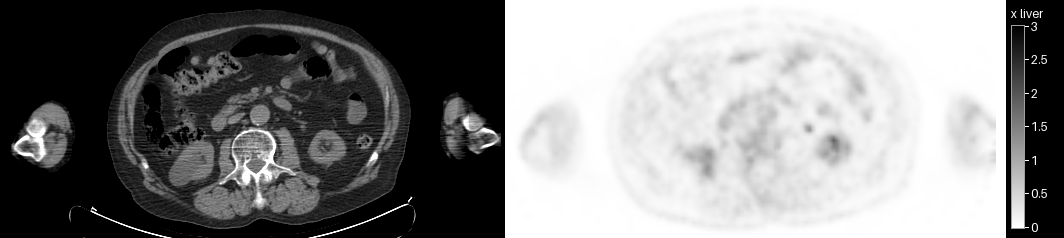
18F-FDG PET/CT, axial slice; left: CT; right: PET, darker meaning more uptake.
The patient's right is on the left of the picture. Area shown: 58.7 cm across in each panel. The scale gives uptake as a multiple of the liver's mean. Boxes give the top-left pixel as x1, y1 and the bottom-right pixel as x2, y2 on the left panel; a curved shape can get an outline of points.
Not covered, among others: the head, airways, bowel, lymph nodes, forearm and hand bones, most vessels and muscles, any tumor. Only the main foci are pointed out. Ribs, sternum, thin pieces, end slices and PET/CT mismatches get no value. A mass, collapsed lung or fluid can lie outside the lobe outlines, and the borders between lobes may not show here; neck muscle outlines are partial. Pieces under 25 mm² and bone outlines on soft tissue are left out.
The slice passes through the abdomen.
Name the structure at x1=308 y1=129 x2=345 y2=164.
Left kidney, about 0.9 x liver.
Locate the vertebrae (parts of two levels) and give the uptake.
At x1=220 y1=129 x2=294 y2=185 and x1=245 y1=176 x2=249 y2=183 and x1=256 y1=195 x2=262 y2=203; about 0.7 x liver.
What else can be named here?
IVC: x1=228 y1=113 x2=241 y2=123
Right kidney: x1=172 y1=142 x2=213 y2=183
Left rib: x1=368 y1=154 x2=377 y2=165
Left paraspinal muscles: x1=266 y1=177 x2=315 y2=212; about 0.3 x liver
Aorta: x1=250 y1=105 x2=270 y2=125; about 0.6 x liver
Right psoas muscle: x1=218 y1=142 x2=231 y2=172
Pancreas: x1=228 y1=94 x2=256 y2=103
Right paraspinal muscles: x1=197 y1=187 x2=252 y2=217; about 0.3 x liver
Left psoas muscle: x1=278 y1=131 x2=298 y2=167; about 0.2 x liver